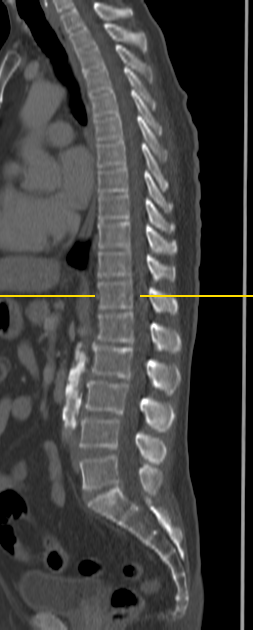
Sagittal CT along the spine; the yellow line, broken over the vertebra, marks the level of the next picture.
Level: T12.
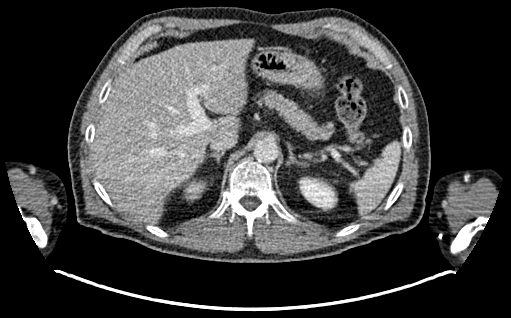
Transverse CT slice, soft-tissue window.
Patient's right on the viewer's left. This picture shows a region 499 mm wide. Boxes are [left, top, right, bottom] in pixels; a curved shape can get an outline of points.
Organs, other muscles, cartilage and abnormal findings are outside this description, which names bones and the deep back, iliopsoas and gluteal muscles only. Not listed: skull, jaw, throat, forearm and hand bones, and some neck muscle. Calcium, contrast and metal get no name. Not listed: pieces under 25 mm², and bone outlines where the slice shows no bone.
On this slice:
- T12 vertebra: [231, 161, 270, 235]
- Left 8th rib: [398, 87, 407, 106]
- Left 9th rib: [405, 127, 411, 146]
- Left 10th rib: [386, 184, 402, 208]
- Left 11th rib: [338, 224, 359, 235]
- Left 12th rib: [271, 198, 294, 220]
- Right 8th rib: [100, 81, 110, 100]
- Right 9th rib: [86, 124, 93, 140]
- Right 10th rib: [94, 181, 110, 203]
- Right 11th rib: [146, 226, 165, 235]
- Right 12th rib: [211, 197, 228, 217]
- Left humerus: [451, 216, 487, 252]
- Right humerus: [23, 216, 46, 245]
- Left deep back muscles: [255, 219, 322, 251]
- Right deep back muscles: [183, 218, 243, 248]